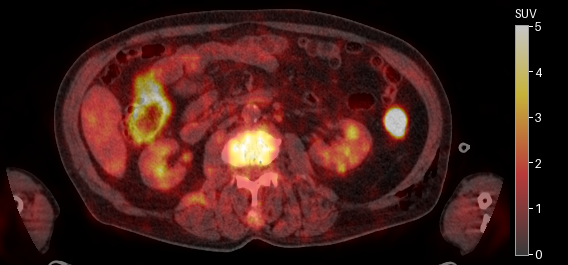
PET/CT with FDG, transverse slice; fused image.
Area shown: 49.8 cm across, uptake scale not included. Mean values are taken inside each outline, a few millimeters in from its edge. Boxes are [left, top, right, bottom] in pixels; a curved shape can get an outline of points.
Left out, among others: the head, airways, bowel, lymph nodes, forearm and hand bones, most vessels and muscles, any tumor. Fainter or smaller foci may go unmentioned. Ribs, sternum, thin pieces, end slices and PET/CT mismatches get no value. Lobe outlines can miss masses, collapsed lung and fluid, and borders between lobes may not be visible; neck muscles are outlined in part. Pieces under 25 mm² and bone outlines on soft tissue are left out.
Abdomen.
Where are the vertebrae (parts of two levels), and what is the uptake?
At [221, 132, 280, 166] and [269, 173, 277, 186] and outline 264,175 268,175 270,178 268,184 260,185 256,193 256,205 252,205 252,193 245,186 238,188 237,178 245,178 253,182; mean SUV 3.1.
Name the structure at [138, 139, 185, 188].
Right kidney, mean SUV 2.2.
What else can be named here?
Aorta: [241, 104, 260, 121]; mean SUV 1.4
IVC: [223, 119, 231, 124]
Liver: [81, 85, 125, 175]; mean SUV 1.8
Left paraspinal muscles: [263, 185, 330, 234]; mean SUV 0.9
Left psoas muscle: [284, 135, 311, 172]; mean SUV 0.8
Right psoas muscle: [203, 132, 222, 180]; mean SUV 1.4
Right paraspinal muscles: [181, 192, 248, 237]; mean SUV 1.1
Left kidney: [309, 119, 371, 169]; mean SUV 2.3
There is increased uptake outside the named organs at [385, 108, 405, 136] (peak above the display maximum of SUV 5). Uptake is also increased at [133, 80, 168, 120] (peak above the display maximum of SUV 5).